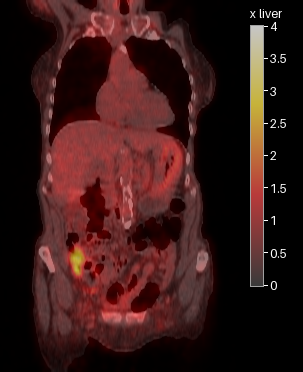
[18F]FDG PET/CT, coronal view; fused image.
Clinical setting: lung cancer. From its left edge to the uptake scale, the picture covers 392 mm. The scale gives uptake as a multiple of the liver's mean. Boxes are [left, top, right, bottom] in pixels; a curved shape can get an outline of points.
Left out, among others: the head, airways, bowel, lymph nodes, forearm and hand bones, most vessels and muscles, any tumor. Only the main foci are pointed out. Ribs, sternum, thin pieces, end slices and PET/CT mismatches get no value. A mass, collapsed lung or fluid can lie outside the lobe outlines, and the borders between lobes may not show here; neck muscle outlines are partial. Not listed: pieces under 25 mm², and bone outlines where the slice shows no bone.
The plane lies in the front part of the trunk.
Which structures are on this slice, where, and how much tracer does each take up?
[{"structure": "liver", "location": "[52, 122, 166, 205]", "uptake": "here 1.0 times the whole liver's mean"}, {"structure": "left lower lobe", "location": "[157, 125, 188, 146]"}, {"structure": "right lower lobe", "location": "outline 80,109 89,109 89,112 96,113 98,118 76,118 75,121 67,121 66,124 62,124 55,131 50,143 50,125 61,122 62,119 72,116 73,113 79,113"}, {"structure": "right middle lobe", "location": "[52, 75, 105, 124]", "uptake": "mean uptake 0.2 times the liver's"}, {"structure": "left upper lobe", "location": "[127, 38, 190, 127]", "uptake": "mean uptake 0.2 times the liver's"}, {"structure": "right upper lobe", "location": "[59, 38, 109, 74]", "uptake": "mean uptake 0.3 times the liver's"}, {"structure": "pancreas", "location": "[140, 159, 150, 183]"}, {"structure": "stomach", "location": "[149, 138, 180, 208]", "uptake": "mean uptake 1.1 times the liver's"}, {"structure": "left thyroid lobe", "location": "[124, 6, 135, 21]"}, {"structure": "right thyroid lobe", "location": "outline 110,0 112,3 114,3 115,6 117,6 120,15 123,16 121,21 118,21 118,19 114,15 112,6 110,5"}, {"structure": "myocardium", "location": "outline 140,91 158,91 159,94 164,94 167,97 175,113 172,124 167,124 166,127 155,127 154,130 151,127 135,127 134,124 130,124 127,118 127,106 130,106 134,118 141,122 142,125 165,125 166,122 170,121 170,113 165,100 161,96 147,96 146,99 141,99 138,96"}, {"structure": "right atrium", "location": "[95, 81, 125, 121]", "uptake": "mean uptake 0.8 times the liver's"}, {"structure": "left ventricle", "location": "[128, 94, 169, 124]", "uptake": "mean uptake 0.7 times the liver's"}, {"structure": "aorta", "location": "[110, 47, 133, 96] and [118, 153, 132, 224]", "uptake": "mean uptake 0.9 times the liver's"}, {"structure": "inferior vena cava", "location": "[97, 159, 113, 183]", "uptake": "mean uptake 0.9 times the liver's"}, {"structure": "main pulmonary artery", "location": "[129, 69, 145, 90]", "uptake": "mean uptake 0.8 times the liver's"}, {"structure": "left iliopsoas", "location": "[179, 266, 196, 302]", "uptake": "mean uptake 0.3 times the liver's"}, {"structure": "right iliopsoas", "location": "[54, 269, 72, 308]", "uptake": "mean uptake 0.5 times the liver's"}, {"structure": "left ilium", "location": "[197, 250, 207, 271]", "uptake": "mean uptake 0.5 times the liver's"}, {"structure": "left pubic bone near the pubic tubercle", "location": "[126, 313, 144, 321]"}, {"structure": "right ilium", "location": "[39, 247, 53, 271]", "uptake": "mean uptake 0.8 times the liver's"}, {"structure": "right pubic bone near the pubic tubercle", "location": "[102, 313, 120, 321]"}, {"structure": "left clavicle", "location": "[132, 16, 149, 37]", "uptake": "mean uptake 0.8 times the liver's"}, {"structure": "right clavicle", "location": "[91, 13, 113, 33]", "uptake": "mean uptake 0.9 times the liver's"}, {"structure": "right ribs", "location": "[83, 28, 93, 37] and [69, 44, 72, 49] and [59, 63, 60, 68] and [53, 78, 55, 87] and [50, 97, 53, 102] and [49, 109, 52, 118] and [46, 125, 49, 133] and [47, 153, 50, 162] and [48, 172, 51, 180] and [42, 188, 45, 190]"}, {"structure": "left ribs", "location": "[166, 41, 169, 46] and [182, 59, 184, 68] and [189, 75, 192, 83] and [191, 94, 194, 99] and [188, 106, 191, 115] and [189, 125, 192, 133] and [186, 153, 189, 162] and [185, 175, 188, 183] and [192, 188, 195, 193]"}]
There is increased uptake outside the named organs at [70, 250, 83, 274] (peak uptake 3.1 times the liver's mean).